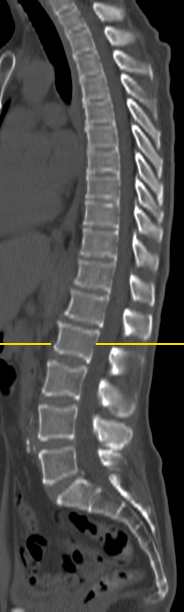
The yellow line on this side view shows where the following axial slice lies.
The line crosses the L2 vertebral body.
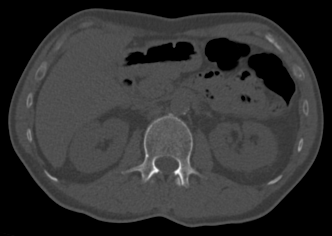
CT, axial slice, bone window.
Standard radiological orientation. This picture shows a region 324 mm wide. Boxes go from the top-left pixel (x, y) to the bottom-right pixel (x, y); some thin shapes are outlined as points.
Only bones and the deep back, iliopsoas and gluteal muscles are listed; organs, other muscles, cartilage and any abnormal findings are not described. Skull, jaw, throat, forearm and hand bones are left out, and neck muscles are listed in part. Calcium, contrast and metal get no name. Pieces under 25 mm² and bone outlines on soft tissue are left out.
| Structure | Location |
|---|---|
| L2 | (122, 113) to (201, 186) |
| left rib 9 | (294, 67) to (303, 78) |
| left rib 10 | (302, 101) to (307, 113) |
| left rib 11 | (297, 139) to (303, 150) |
| left rib 12 | (268, 176) to (281, 183) |
| right rib 9 | (36, 62) to (46, 78) |
| right rib 10 | (27, 93) to (32, 106) |
| right rib 11 | (27, 128) to (32, 140) |
| right rib 12 | (45, 171) to (56, 180) |
| left paraspinal muscles | (173, 181) to (255, 215) |
| right paraspinal muscles | (77, 178) to (159, 210) |
| left psoas muscle | (194, 131) to (212, 169) |
| right psoas muscle | (125, 131) to (139, 163) |